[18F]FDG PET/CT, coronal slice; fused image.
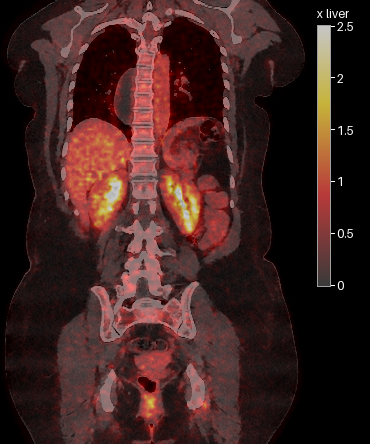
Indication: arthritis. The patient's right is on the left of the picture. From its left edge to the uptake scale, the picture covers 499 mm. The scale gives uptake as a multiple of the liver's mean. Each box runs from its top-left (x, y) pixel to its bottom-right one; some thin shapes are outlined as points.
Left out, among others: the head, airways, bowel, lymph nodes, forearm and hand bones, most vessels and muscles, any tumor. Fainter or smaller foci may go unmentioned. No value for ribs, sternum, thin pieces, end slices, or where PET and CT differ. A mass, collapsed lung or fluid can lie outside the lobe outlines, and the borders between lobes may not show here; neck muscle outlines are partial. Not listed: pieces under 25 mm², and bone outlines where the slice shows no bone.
The plane lies in the back part of the trunk.
On this slice:
Left kidney: (160, 169) to (199, 232); about 1.4 x liver
Right kidney: (87, 169) to (127, 227); about 1.4 x liver
Liver: (65, 118) to (128, 225); mean uptake on this slice 1.0 times the whole liver's mean
Lower lobe of the left lung: (160, 38) to (223, 127); about 0.3 x liver
Lower lobe of the right lung: (71, 54) to (135, 139); about 0.2 x liver
Upper lobe of the left lung: (163, 16) to (223, 84); about 0.2 x liver
Upper lobe of the right lung: (79, 24) to (134, 65); about 0.2 x liver
Pancreas: (182, 170) to (193, 179)
Spleen: outline (190, 116) (202, 116) (202, 122) (187, 125) (185, 129) (180, 129) (177, 134) (173, 135) (169, 143) (169, 153) (179, 156) (180, 162) (175, 167) (172, 167) (163, 157) (162, 145) (170, 133) (170, 128); about 0.7 x liver
Stomach with its contents: (180, 149) to (196, 165)
Aorta: (154, 53) to (169, 134); about 0.9 x liver
Left paraspinal muscles: (153, 0) to (171, 15); about 0.3 x liver
Right paraspinal muscles: (105, 243) to (126, 283) and (126, 0) to (144, 19); about 0.2 x liver
Left gluteus maximus: (208, 313) to (238, 443); about 0.2 x liver
Right gluteus maximus: (59, 314) to (95, 443); about 0.2 x liver
Left gluteus medius: (192, 288) to (212, 335); about 0.2 x liver
Right gluteus medius: (86, 293) to (99, 343); about 0.1 x liver
Left iliac bone: (178, 281) to (199, 337); about 0.4 x liver
Left ischium: (186, 363) to (204, 409); about 0.4 x liver
Right iliac bone: (91, 285) to (118, 340); about 0.4 x liver
Right ischium: (100, 368) to (114, 410); about 0.3 x liver
Sacrum: (112, 296) to (181, 334); about 0.5 x liver
Left scapula: outline (194, 0) (217, 6) (226, 6) (231, 3) (231, 0) (238, 0) (230, 14) (232, 15) (233, 32) (239, 34) (241, 39) (236, 43) (233, 42) (231, 19) (224, 10) (204, 3) (197, 3)
Right scapula: outline (105, 4) (105, 7) (101, 10) (97, 10) (94, 13) (85, 15) (80, 20) (80, 22) (74, 26) (72, 29) (71, 42) (68, 52) (66, 55) (62, 55) (62, 46) (66, 45) (69, 42) (72, 26) (79, 22) (79, 13) (75, 9) (75, 5) (80, 6) (85, 11) (92, 11) (101, 8)
Vertebrae (parts of 18 levels): (146, 0) to (151, 7) and (165, 8) to (171, 14) and (142, 11) to (158, 22) and (128, 18) to (144, 29) and (153, 21) to (160, 29) and (138, 34) to (157, 52) and (137, 51) to (153, 65) and (135, 65) to (152, 78) and (134, 80) to (152, 93) and (133, 94) to (152, 108) and (132, 109) to (152, 123) and (131, 125) to (153, 138) and (130, 141) to (155, 155) and (130, 158) to (155, 174) and (131, 179) to (157, 197) and (146, 200) to (155, 212) and (132, 201) to (138, 213) and outline (135, 219) (137, 219) (139, 227) (144, 234) (149, 227) (150, 221) (153, 221) (154, 224) (161, 228) (161, 232) (152, 236) (150, 252) (146, 248) (147, 240) (145, 237) (142, 237) (139, 241) (141, 244) (139, 250) (135, 250) (134, 233) (115, 228) (116, 225) (131, 225) and (126, 240) to (133, 250) and outline (153, 240) (155, 240) (160, 250) (171, 248) (174, 254) (154, 253) (150, 272) (148, 272) (145, 260) (140, 258) (139, 265) (135, 270) (132, 270) (131, 256) (136, 259) (142, 250) (147, 255) (150, 255) and outline (128, 259) (130, 259) (130, 267) (133, 273) (138, 270) (146, 270) (151, 273) (154, 267) (154, 259) (157, 259) (159, 269) (163, 273) (156, 273) (150, 282) (145, 275) (140, 274) (134, 282) (130, 283) (125, 275) (121, 277) (123, 271) (127, 271) (126, 275) (129, 274) (129, 270) (125, 267) and (149, 275) to (171, 297) and (115, 281) to (135, 300) and (132, 296) to (157, 305); about 0.6 x liver
Right ribs: outline (123, 18) (127, 19) (127, 24) (107, 24) (103, 28) (96, 30) (91, 34) (91, 31) (95, 28) (95, 26) and (131, 34) to (138, 40) and (79, 44) to (87, 53) and (135, 48) to (137, 54) and (72, 64) to (78, 73) and (68, 81) to (74, 90) and (68, 100) to (72, 109) and (67, 118) to (71, 132) and (62, 143) to (67, 157) and (61, 169) to (64, 179) and (63, 191) to (67, 200) and (74, 210) to (77, 215)
Left ribs: outline (176, 10) (186, 11) (187, 13) (196, 16) (203, 23) (199, 22) (198, 20) (197, 22) (196, 20) (186, 17) (185, 15) (178, 14) (175, 12) and (164, 21) to (169, 25) and (211, 31) to (218, 38) and (158, 35) to (161, 42) and (220, 46) to (226, 55) and (222, 64) to (227, 72) and (223, 80) to (228, 89) and (223, 98) to (228, 109) and (223, 118) to (228, 132) and (227, 146) to (232, 163) and (230, 178) to (233, 188) and (230, 201) to (233, 208)
Increased uptake in or close to the left kidney lies at (173, 186) to (190, 229) and (190, 198) to (197, 213); highest among them: peak above the display maximum of 2.5 x liver. On PET there is increased uptake at (101, 209) to (105, 212), (104, 179) to (120, 203) and (107, 205) to (111, 210), in or next to the right kidney (highest among them: peak above the display maximum of 2.5 x liver).